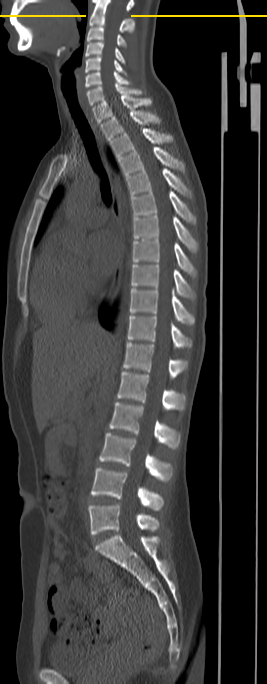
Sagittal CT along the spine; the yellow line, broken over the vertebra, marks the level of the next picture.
The line crosses the C2 vertebral body.
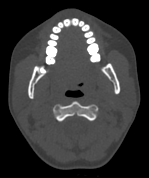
Transverse CT slice, bone window.
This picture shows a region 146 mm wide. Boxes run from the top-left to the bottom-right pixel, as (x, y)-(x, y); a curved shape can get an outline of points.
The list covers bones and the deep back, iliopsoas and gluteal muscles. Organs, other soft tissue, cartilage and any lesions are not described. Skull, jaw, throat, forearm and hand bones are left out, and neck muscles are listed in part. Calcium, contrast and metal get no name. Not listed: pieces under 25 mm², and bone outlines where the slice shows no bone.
The C2 vertebra is at (53, 101)-(97, 121).